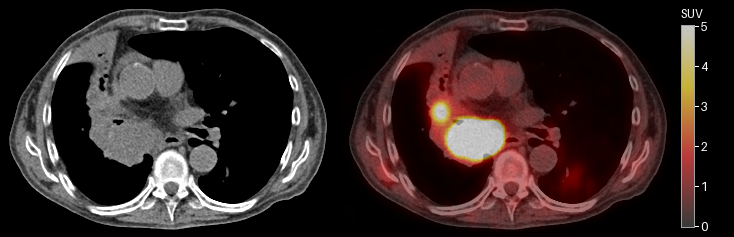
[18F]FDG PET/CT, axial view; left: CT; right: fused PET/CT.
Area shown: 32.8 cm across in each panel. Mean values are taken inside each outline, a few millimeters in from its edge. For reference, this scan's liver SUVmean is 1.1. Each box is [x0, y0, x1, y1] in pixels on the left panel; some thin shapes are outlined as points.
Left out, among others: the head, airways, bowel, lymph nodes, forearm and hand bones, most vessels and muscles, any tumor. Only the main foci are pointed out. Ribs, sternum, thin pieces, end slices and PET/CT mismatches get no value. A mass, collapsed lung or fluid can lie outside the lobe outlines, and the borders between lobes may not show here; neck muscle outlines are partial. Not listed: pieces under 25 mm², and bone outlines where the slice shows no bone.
Thoracic level.
The left lower lobe is at [199, 129, 285, 202], SUVmean 0.5, below the liver. Right lower lobe, [54, 127, 151, 203], SUVmean 0.2, well below the liver. Right middle lobe: [60, 103, 93, 142]. Left upper lobe [129, 29, 291, 139]: SUVmean 0.2, well below the liver. The aorta is at [120, 63, 153, 99] and [189, 144, 217, 173], SUVmean 0.9, below the liver. Pulmonary artery [152, 60, 184, 96] and [212, 129, 221, 139]: SUVmean 0.8, below the liver. The left deep back muscles are at [177, 204, 210, 220], SUVmean 0.8. Right deep back muscles, [138, 203, 167, 220], SUVmean 0.7. Left scapula: [283, 142, 309, 181]. Right scapula: [26, 138, 57, 181]. Sternum: [157, 19, 187, 30]. The vertebrae (parts of two levels) are at outline 165,152 173,152 184,161 187,191 185,196 178,196 180,184 176,180 166,180 162,184 164,196 154,194 160,175 162,178 169,175 181,178 185,173 182,161 176,157 165,157 159,163 159,171 155,173 157,163 and [166, 200, 177, 219] and [192, 200, 201, 207] and [142, 201, 153, 208]. Right ribs at [52, 54, 68, 79] and [43, 106, 50, 125] and [48, 141, 57, 163] and [60, 174, 74, 197] and outline 150,178 154,182 153,189 143,203 133,210 111,214 100,214 91,210 113,208 128,203 148,186. Left ribs at [262, 40, 281, 56] and [289, 77, 298, 90] and [292, 107, 299, 125] and [280, 143, 291, 171] and outline 190,177 207,197 218,203 254,202 245,210 215,210 203,205 189,188.
An area of increased uptake lies in the chest, right of the midline, covering [91, 101, 165, 162]; peak above SUV 5, the top of the scale.